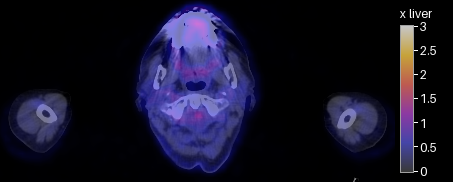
FDG PET/CT, axial slice; PET fused with CT.
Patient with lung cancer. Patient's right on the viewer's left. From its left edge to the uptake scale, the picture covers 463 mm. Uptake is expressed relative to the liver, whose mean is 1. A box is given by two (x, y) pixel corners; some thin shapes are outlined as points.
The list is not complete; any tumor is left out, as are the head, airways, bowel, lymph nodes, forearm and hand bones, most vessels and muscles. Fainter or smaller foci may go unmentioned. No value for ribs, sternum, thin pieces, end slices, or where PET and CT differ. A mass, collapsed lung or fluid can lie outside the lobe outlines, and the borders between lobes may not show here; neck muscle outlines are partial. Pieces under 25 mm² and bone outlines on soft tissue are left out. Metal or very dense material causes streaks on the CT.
Level of the upper cervical spine.
On this slice:
Left humerus: (338, 109)-(356, 128); about 0.3 x liver
Right humerus: (37, 104)-(55, 122); about 0.3 x liver
Cervical vertebrae (parts of two levels): outline (192, 95) (195, 95) (190, 96) (186, 100) (178, 118) (162, 110) (162, 108) (167, 108) (166, 104) and (197, 95)-(227, 114) and (190, 96)-(199, 107)